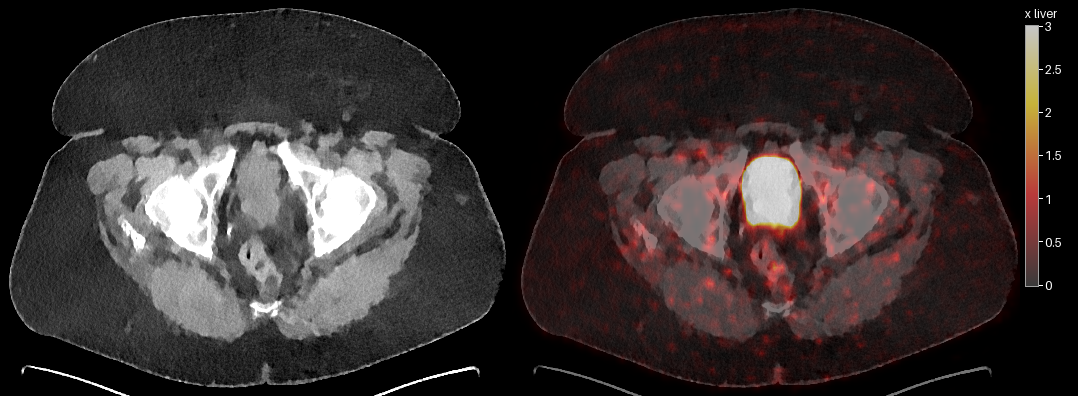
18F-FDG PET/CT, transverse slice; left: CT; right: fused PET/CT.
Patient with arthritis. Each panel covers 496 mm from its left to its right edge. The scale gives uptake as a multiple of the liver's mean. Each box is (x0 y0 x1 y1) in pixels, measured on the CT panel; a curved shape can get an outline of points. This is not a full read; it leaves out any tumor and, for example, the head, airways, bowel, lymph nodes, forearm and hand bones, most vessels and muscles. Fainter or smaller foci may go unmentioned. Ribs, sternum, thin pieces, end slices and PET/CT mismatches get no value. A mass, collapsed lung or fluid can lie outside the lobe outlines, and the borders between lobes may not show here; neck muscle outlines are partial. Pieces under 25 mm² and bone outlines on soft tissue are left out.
Pelvic level.
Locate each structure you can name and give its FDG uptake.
On this slice:
Urinary bladder: (238 157 277 204); peak above 3 times the liver's mean, the top of the scale
Left femoral artery: (330 133 341 145)
Right femoral artery: (174 138 186 148)
Left femoral vein: (317 138 329 155)
Right femoral vein: (187 141 199 155)
Left gluteus maximus: (284 241 409 334); mean uptake 0.2 times the liver's
Right gluteus maximus: (120 255 241 337); mean uptake 0.2 times the liver's
Left gluteus medius: (387 233 398 243)
Right gluteus medius: (107 210 132 245)
Left iliopsoas: (339 150 370 171); mean uptake 0.2 times the liver's
Right iliopsoas: (151 155 178 172); mean uptake 0.3 times the liver's
Left hip bone: outline 278,142 288,142 304,162 331,172 330,182 316,195 316,207 332,219 360,225 342,244 319,257 314,257 314,220 306,192 294,184 276,155 266,153 269,146; mean uptake 0.3 times the liver's
Right hip bone around the acetabulum: outline 229,145 239,145 240,151 224,187 211,197 209,259 177,244 168,231 171,226 181,226 194,218 205,199 191,184 191,177 198,169 221,159; mean uptake 0.4 times the liver's
Coccyx or lowest sacrum: (251 301 280 316)
Left femur: (321 174 377 227); mean uptake 0.2 times the liver's
Right femur: (143 177 202 230) and (120 217 148 250); mean uptake 0.2 times the liver's
On PET there is increased uptake at (230 157 288 227), in or next to the urinary bladder (peak above 3 times the liver's mean, the top of the scale). The bladder's uptake reaches beyond its CT outline.